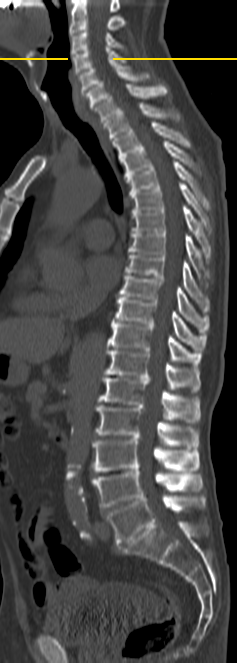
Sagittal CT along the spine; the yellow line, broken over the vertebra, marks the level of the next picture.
The slice is at C4.
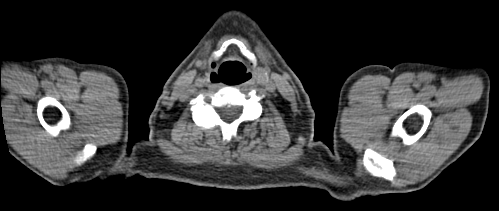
CT, axial slice, soft-tissue window.
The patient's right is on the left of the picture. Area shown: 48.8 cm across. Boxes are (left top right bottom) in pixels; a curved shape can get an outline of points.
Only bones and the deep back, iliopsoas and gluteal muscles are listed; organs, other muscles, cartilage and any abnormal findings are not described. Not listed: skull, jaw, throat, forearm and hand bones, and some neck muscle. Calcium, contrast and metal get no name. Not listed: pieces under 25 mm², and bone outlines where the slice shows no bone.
| Structure | Location |
|---|---|
| C4 vertebra | (211 87 260 139) and (192 95 203 102) |
| part of C5 | (192 103 226 126) |
| left humerus | (392 105 430 145) |
| right humerus | (37 97 69 135) |
| left scapula | (364 146 394 179) |
| right scapula | (75 145 95 164) |